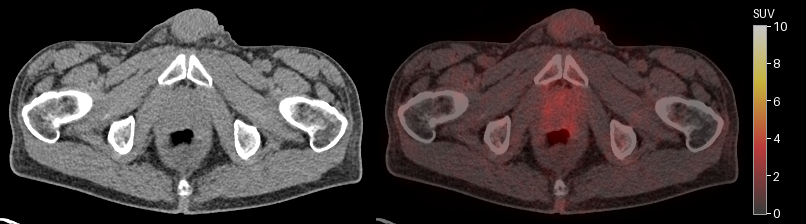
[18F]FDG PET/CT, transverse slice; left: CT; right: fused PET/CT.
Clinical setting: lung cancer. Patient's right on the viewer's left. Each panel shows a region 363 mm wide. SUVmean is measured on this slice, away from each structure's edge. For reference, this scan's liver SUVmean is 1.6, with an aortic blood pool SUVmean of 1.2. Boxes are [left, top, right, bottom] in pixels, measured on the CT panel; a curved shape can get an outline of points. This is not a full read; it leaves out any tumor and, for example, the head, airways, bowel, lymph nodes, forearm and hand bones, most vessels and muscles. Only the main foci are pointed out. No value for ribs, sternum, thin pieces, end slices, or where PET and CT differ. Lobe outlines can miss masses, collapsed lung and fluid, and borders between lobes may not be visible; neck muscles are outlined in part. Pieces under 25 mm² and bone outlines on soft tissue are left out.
The slice passes through the pelvis.
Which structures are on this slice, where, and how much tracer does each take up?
[{"structure": "left gluteus maximus", "location": "[200, 150, 335, 198]", "uptake": "SUVmean 0.5"}, {"structure": "right gluteus maximus", "location": "[29, 142, 167, 198]", "uptake": "SUVmean 0.5"}, {"structure": "left iliopsoas", "location": "[274, 68, 305, 90]", "uptake": "SUVmean 0.7"}, {"structure": "right iliopsoas", "location": "[68, 64, 98, 84]", "uptake": "SUVmean 0.8"}, {"structure": "left ischium", "location": "[234, 119, 259, 160]", "uptake": "SUVmean 1.0"}, {"structure": "left pubic bone", "location": "[188, 54, 212, 89]", "uptake": "SUVmean 1.4"}, {"structure": "right ischium", "location": "[108, 116, 133, 154]", "uptake": "SUVmean 0.8"}, {"structure": "right pubic bone", "location": "[159, 54, 185, 86]", "uptake": "SUVmean 1.2"}, {"structure": "coccyx or lowest sacrum", "location": "[179, 181, 188, 194]"}, {"structure": "left femur", "location": "[278, 96, 346, 152]", "uptake": "SUVmean 0.4"}, {"structure": "right femur", "location": "[22, 90, 93, 143]", "uptake": "SUVmean 0.4"}]